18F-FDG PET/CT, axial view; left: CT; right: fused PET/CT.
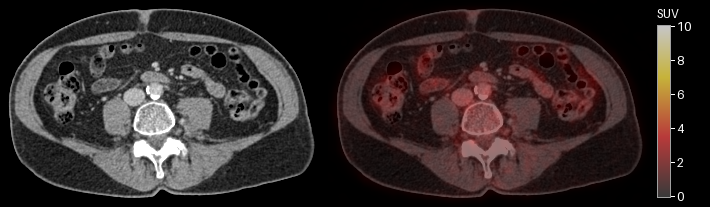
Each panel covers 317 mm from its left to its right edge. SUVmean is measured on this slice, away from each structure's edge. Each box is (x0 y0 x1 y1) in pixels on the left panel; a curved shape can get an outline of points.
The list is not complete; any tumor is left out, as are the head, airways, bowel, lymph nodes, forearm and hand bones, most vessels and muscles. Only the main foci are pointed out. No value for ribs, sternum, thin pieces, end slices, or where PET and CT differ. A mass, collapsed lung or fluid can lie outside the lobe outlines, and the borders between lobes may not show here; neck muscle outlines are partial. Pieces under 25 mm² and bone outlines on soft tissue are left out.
Abdomen.
Aorta: (146 84 162 96). The IVC is at (123 88 144 106), mean SUV 1.9. Left paraspinal muscles (168 147 224 186): mean SUV 0.9. Right paraspinal muscles, (97 151 153 187), mean SUV 0.8. Left psoas muscle, (180 97 211 130), mean SUV 0.8. Right psoas muscle (105 99 130 135): mean SUV 0.8. Vertebrae (parts of two levels), (134 102 174 135) and (168 139 187 155) and (134 141 144 152) and outline 165,144 174,144 179,152 171,153 160,162 162,177 157,177 154,162 148,156 135,153 141,145 159,151, mean SUV 1.6.